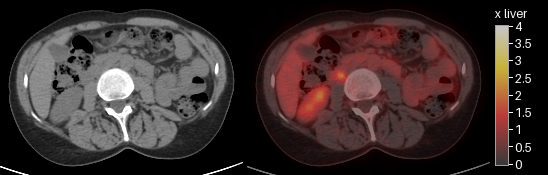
[18F]FDG PET/CT, axial slice; left: CT; right: fused PET/CT.
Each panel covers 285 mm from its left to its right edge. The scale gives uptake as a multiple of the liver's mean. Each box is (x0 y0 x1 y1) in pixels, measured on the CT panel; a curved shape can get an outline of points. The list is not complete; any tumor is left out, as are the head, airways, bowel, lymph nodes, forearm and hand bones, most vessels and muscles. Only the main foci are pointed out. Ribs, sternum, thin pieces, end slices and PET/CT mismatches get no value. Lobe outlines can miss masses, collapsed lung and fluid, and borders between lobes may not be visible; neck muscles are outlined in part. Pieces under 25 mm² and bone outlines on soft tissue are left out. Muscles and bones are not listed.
The slice passes through the abdomen.
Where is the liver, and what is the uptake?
At (29 43 53 117) and (51 33 70 44); here 1.0 times the whole liver's mean.
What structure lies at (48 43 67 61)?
Gallbladder, mean uptake 0.4 times the liver's.
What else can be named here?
Aorta: (120 55 133 68)
Right kidney: (52 88 80 120); mean uptake 1.6 times the liver's
Increased uptake in or close to the right kidney lies at (70 93 74 98); peak uptake 2.2 times the liver's mean.